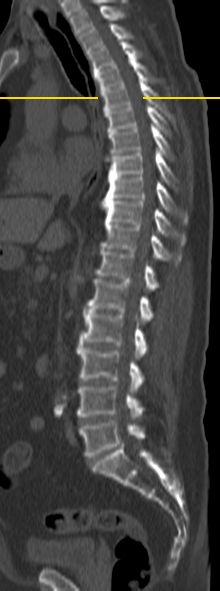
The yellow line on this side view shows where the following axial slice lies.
The line runs through the body of T5.
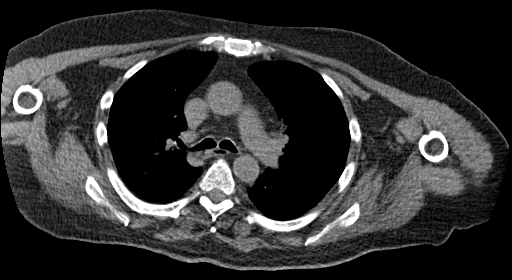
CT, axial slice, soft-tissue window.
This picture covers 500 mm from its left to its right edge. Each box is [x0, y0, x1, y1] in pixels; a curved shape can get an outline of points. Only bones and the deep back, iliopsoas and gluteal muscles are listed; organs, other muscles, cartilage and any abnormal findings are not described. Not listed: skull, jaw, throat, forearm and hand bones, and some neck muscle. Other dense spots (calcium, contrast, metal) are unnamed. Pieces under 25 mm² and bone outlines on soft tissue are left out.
Structures:
T5 vertebra: [200, 160, 234, 193] and [200, 197, 233, 219]
Left 3rd rib: [323, 74, 342, 98]
Left 4th rib: [349, 120, 359, 142]
Left 5th rib: [338, 163, 353, 192]
Left 6th rib: [249, 212, 316, 230]
Right 3rd rib: [124, 62, 145, 78]
Right 4th rib: [101, 93, 113, 109]
Right 5th rib: [98, 123, 106, 146]
Right 6th rib: outline 109,171 113,171 123,187 144,204 168,205 199,192 179,210 177,216 138,212 121,198
Sternum: [223, 38, 256, 55]
Left humerus: [419, 131, 447, 161]
Right humerus: [13, 85, 41, 113]
Left scapula: outline 354,204 358,204 359,212 352,223 346,226 334,225 316,240 307,242
Right scapula: outline 89,176 97,183 108,202 127,217 126,224 107,206 89,195 85,185
Left deep back muscles: [218, 213, 251, 236]
Right deep back muscles: [178, 208, 208, 230]